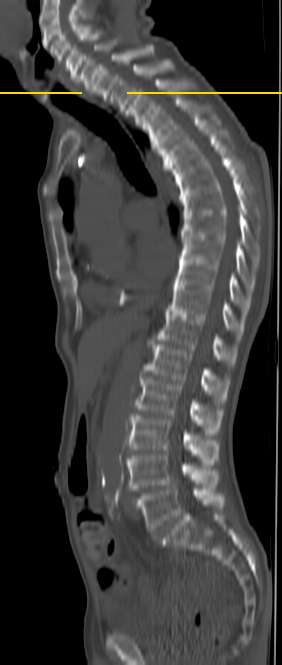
The yellow line on this side view shows where the following axial slice lies.
The slice is at T1.
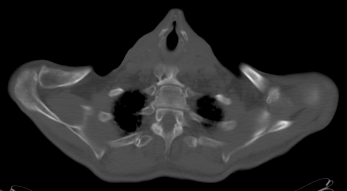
Transverse CT slice, bone window.
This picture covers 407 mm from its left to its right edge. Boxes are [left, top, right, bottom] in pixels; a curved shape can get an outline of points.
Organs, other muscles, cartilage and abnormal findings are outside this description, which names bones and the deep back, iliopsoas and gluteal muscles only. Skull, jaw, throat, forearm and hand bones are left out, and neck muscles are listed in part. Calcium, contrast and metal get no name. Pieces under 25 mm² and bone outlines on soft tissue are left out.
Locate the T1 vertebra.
At [153, 86, 186, 108].
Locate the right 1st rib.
At [109, 88, 123, 96] and [146, 86, 155, 94].
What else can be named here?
Right 2nd rib: [100, 113, 112, 121] and [141, 104, 154, 113]
Left deep back muscles: [171, 137, 190, 158]
Right 3rd rib: [111, 129, 147, 145]
Left 2nd rib: outline 187,108 207,121 233,122 234,124 229,129 202,127 197,120 187,114
Right deep back muscles: [141, 135, 163, 159]
Left scapula: outline 261,111 269,114 272,123 279,120 293,123 259,137 225,160 223,154 241,145 254,131 254,118 and [267, 87, 286, 103] and [313, 89, 319, 105]
Left clavicle: outline 245,67 264,78 268,86 273,85 275,88 268,93 260,90 244,72 243,68
Part of T3: [137, 135, 151, 146] and [185, 137, 196, 146]
Part of T2: outline 157,109 166,110 159,122 164,132 171,132 174,128 174,111 181,111 189,122 189,125 182,127 182,131 172,139 168,147 165,140 151,127 156,122
Part of C7: [158, 73, 182, 86]
Right clavicle: [38, 68, 86, 87]
Left humerus: [308, 93, 316, 102]
Left 1st rib: [214, 95, 229, 104] and [184, 87, 199, 97]
Left 3rd rib: [196, 134, 219, 146]
Right scapula: outline 34,72 37,75 34,88 38,97 62,121 76,123 82,118 84,107 94,111 89,120 88,132 103,149 99,157 64,124 30,109 20,99 17,91 19,81 26,74